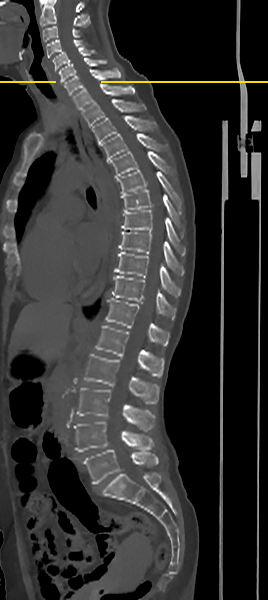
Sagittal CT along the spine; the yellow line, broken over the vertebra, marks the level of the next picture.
The slice is at C7.
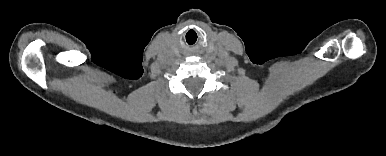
Transverse CT slice, soft-tissue window.
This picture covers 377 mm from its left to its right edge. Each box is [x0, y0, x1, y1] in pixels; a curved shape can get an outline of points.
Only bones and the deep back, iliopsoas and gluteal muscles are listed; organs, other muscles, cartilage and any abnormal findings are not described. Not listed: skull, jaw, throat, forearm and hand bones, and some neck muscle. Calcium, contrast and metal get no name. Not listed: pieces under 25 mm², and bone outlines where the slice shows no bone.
Structures:
C7 vertebra: [164, 63, 222, 95]
Part of T1: [214, 81, 229, 91]
Left clavicle: [312, 41, 340, 58]
Right clavicle: [57, 49, 88, 66]
Left scapula: [343, 33, 365, 65]
Right scapula: [22, 39, 50, 92]
Left deep back muscles: [202, 94, 228, 119]
Right deep back muscles: [162, 96, 188, 119]